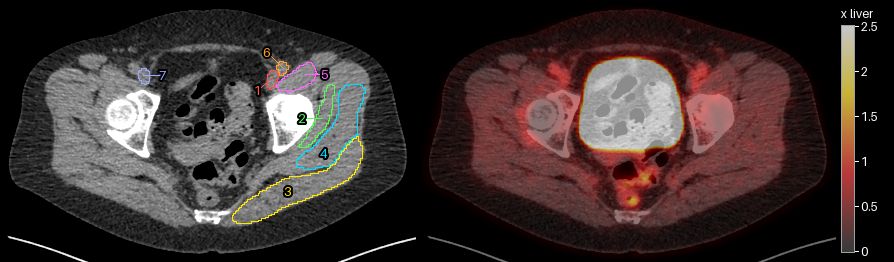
FDG PET/CT, axial view; left: CT; right: fused PET/CT.
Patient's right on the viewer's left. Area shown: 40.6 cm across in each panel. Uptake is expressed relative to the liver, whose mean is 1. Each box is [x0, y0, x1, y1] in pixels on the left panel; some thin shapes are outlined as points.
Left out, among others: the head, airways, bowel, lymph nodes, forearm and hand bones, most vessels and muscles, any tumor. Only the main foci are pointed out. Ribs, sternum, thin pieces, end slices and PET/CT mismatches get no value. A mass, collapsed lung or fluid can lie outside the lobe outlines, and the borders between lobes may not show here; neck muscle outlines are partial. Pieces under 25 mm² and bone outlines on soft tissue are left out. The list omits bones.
Pelvis.
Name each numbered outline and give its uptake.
1: left external iliac or femoral vein
2: left gluteus minimus, about 0.4 x liver
3: left gluteus maximus, about 0.3 x liver
4: left gluteus medius, about 0.4 x liver
5: left iliopsoas muscle, about 0.4 x liver
6: left external iliac or femoral artery
7: right external iliac or femoral vein
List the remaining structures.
Right femoral artery: [129, 62, 138, 73]
Right gluteus maximus: outline 59,142 85,164 165,191 185,211 185,223 166,223 62,177 56,167; about 0.3 x liver
Right gluteus medius: [47, 91, 101, 163]; about 0.4 x liver
Right gluteus minimus: outline 84,108 88,108 92,118 106,135 117,142 120,147 118,149 102,144 82,124 79,113; about 0.5 x liver
Right iliopsoas muscle: [99, 67, 135, 89]; about 0.4 x liver
There is also increased uptake at [159, 58, 262, 149] (peak above the display maximum of 2.5 x liver).